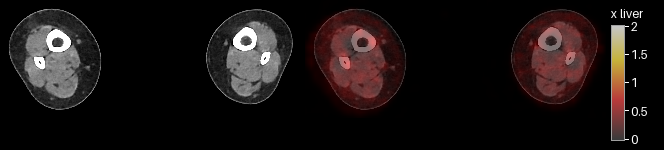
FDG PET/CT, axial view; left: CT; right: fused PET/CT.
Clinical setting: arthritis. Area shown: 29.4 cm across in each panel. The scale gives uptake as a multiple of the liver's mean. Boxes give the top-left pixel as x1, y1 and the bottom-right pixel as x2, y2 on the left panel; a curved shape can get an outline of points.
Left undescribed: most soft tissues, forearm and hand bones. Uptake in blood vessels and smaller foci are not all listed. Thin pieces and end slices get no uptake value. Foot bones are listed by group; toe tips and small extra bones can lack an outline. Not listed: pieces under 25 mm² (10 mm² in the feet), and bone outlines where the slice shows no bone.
The slice passes through the lower legs.
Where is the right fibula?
At x1=34 y1=56 x2=44 y2=69.
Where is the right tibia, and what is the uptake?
At x1=47 y1=28 x2=70 y2=52; mean uptake 0.2 times the liver's.
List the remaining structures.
Left fibula: x1=262 y1=51 x2=270 y2=64
Left tibia: x1=234 y1=27 x2=256 y2=50; mean uptake 0.1 times the liver's